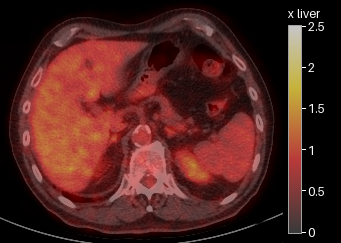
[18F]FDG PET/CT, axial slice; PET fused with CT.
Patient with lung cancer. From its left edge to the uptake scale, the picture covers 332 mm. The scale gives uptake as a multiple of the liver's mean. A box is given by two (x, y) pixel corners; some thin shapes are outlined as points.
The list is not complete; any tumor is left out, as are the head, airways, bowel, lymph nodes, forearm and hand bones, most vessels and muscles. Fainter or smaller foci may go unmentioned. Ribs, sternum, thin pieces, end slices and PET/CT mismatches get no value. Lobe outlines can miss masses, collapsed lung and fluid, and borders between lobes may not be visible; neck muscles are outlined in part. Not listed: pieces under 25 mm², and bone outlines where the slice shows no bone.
Abdomen.
On this slice:
- Left adrenal gland: (164, 127)-(177, 137)
- Right adrenal gland: (108, 133)-(116, 146)
- Left kidney: (176, 151)-(207, 182); mean uptake 1.1 times the liver's
- Liver: (30, 41)-(146, 191); mean uptake on this slice 1.0 times the whole liver's mean
- Pancreas: (150, 95)-(181, 124)
- Spleen: (194, 112)-(254, 181); mean uptake 0.8 times the liver's
- Stomach: (128, 39)-(184, 96); mean uptake 0.4 times the liver's
- Aorta: (131, 127)-(150, 144); mean uptake 0.8 times the liver's
- Inferior vena cava: (110, 121)-(126, 131)
- Portal and splenic vein: (92, 106)-(104, 117) and (161, 119)-(185, 129)
- Left deep back muscles: (154, 197)-(208, 218); mean uptake 0.3 times the liver's
- Right deep back muscles: (91, 198)-(144, 221); mean uptake 0.3 times the liver's
- Vertebra: (126, 146)-(171, 198); mean uptake 0.7 times the liver's
- Right ribs: (31, 68)-(41, 86) and (23, 101)-(29, 113) and (23, 131)-(28, 145) and (32, 165)-(41, 181) and (108, 177)-(129, 201) and (58, 196)-(74, 207)
- Left ribs: (232, 55)-(245, 70) and (249, 88)-(257, 100) and (256, 115)-(262, 130) and (253, 154)-(259, 170) and (166, 177)-(187, 198) and (221, 193)-(236, 204)